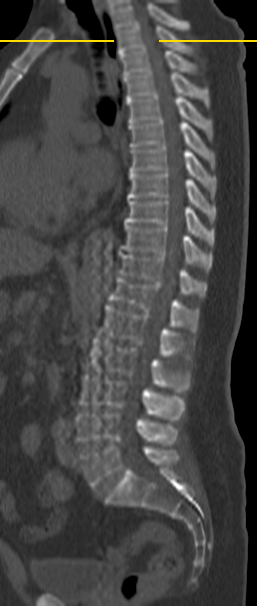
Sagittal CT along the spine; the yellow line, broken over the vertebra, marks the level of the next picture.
The line crosses the T2 vertebral body.
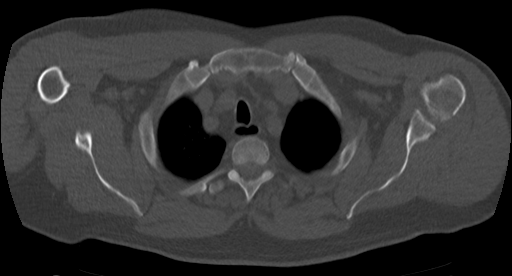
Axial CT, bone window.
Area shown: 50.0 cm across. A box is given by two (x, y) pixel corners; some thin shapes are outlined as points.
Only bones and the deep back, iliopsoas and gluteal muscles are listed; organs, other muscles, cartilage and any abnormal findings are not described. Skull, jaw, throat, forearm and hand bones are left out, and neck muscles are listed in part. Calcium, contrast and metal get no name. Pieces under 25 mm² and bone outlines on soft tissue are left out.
| Structure | Location |
|---|---|
| T2 vertebra | (232, 137)-(268, 164) and outline (268, 171) (273, 173) (273, 176) (261, 182) (250, 199) (246, 196) (244, 189) (229, 178) (229, 176) (239, 176) (248, 182) |
| part of T3 | (209, 182)-(222, 192) and (228, 169)-(237, 175) |
| left 1st rib | outline (289, 53) (300, 55) (313, 69) (333, 97) (340, 118) (295, 78) (290, 61) (287, 62) |
| left 2nd rib | outline (354, 140) (356, 145) (350, 161) (339, 172) (331, 175) (338, 165) (341, 151) |
| right 1st rib | (164, 60)-(215, 105) |
| right 2nd rib | (140, 114)-(156, 167) |
| right 3rd rib | (183, 172)-(219, 193) |
| sternum | (211, 48)-(286, 75) |
| left humerus | (420, 75)-(465, 121) |
| right humerus | (37, 65)-(70, 104) |
| left scapula | outline (416, 110) (422, 111) (435, 129) (424, 141) (412, 147) (400, 175) (380, 191) (365, 195) (347, 217) (352, 205) (370, 188) (382, 186) (401, 168) (406, 154) (407, 130) |
| right scapula | outline (77, 130) (90, 132) (91, 151) (100, 175) (123, 195) (131, 198) (141, 214) (101, 182) (91, 160) (75, 142) |
| left deep back muscles | (255, 183)-(293, 215) |
| right deep back muscles | (204, 185)-(243, 215) |